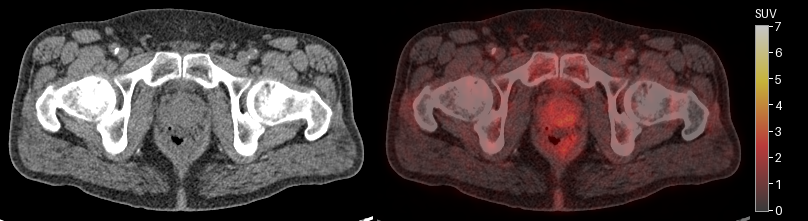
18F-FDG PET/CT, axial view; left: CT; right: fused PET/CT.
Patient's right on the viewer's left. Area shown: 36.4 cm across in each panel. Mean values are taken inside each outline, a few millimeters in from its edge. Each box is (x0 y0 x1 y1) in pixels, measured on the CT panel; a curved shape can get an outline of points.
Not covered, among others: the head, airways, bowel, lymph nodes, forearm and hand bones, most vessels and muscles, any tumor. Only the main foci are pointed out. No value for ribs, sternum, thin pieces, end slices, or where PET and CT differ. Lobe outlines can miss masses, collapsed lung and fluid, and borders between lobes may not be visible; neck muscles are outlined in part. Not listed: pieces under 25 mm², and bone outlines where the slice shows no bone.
Pelvis.
Left femoral artery at (248 49 258 59). The right femoral artery is at (110 44 118 52). Left femoral vein at (238 52 247 63). The right femoral vein is at (118 47 127 59). Left gluteus maximus (201 135 347 194): mean SUV 0.5. Right gluteus maximus (22 129 163 192): mean SUV 0.4. Left iliopsoas muscle (262 52 300 85): mean SUV 0.8. Right iliopsoas muscle (74 46 107 69): mean SUV 0.6. Left acetabulum, ischium and pubis outline 191,53 204,53 219,69 243,78 247,83 249,81 238,96 238,108 242,113 252,113 264,123 252,156 239,154 233,143 235,126 228,87 221,80 207,88 182,75 184,58: mean SUV 1.1. The right acetabulum, ischium and pubis are at outline 158,52 177,53 180,74 160,85 148,85 143,80 135,84 130,93 126,145 117,154 111,154 105,149 98,124 102,118 124,106 124,93 115,78 146,66, mean SUV 1.2. Left femur (247 79 331 139): mean SUV 0.6. Right femur (36 76 115 130): mean SUV 0.6.